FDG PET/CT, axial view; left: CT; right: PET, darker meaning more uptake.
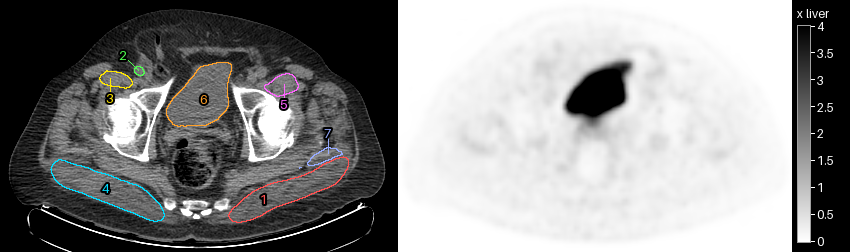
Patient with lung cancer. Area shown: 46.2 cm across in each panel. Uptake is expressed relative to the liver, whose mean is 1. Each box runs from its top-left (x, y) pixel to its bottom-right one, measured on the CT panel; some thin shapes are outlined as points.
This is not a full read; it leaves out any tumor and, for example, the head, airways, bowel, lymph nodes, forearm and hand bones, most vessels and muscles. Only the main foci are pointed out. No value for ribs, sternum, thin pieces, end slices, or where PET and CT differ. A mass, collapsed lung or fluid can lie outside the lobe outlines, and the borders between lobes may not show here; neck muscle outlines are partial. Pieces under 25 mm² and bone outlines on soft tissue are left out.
Pelvis.
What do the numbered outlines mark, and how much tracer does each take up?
1: left gluteus maximus, mean uptake 0.2 times the liver's
2: right femoral artery
3: right iliopsoas, mean uptake 0.3 times the liver's
4: right gluteus maximus, mean uptake 0.2 times the liver's
5: left iliopsoas, mean uptake 0.2 times the liver's
6: urinary bladder, peak over 4 x liver, where the scale ends
7: left gluteus medius
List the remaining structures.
Left femoral artery: (255, 67) to (266, 78)
Left femoral vein: (247, 73) to (256, 83)
Right femoral vein: (144, 72) to (152, 82)
Right gluteus medius: (49, 107) to (85, 159); mean uptake 0.4 times the liver's
Left gluteus minimus: outline (312, 105) (318, 110) (315, 129) (297, 154) (286, 157) (301, 141)
Right gluteus minimus: outline (83, 120) (87, 121) (91, 131) (106, 143) (112, 152) (93, 146) (82, 136) (79, 125)
Left ilium, acetabulum and superior pubic ramus: (234, 88) to (292, 161); mean uptake 0.3 times the liver's
Right ilium, acetabulum and superior pubic ramus: (105, 82) to (170, 161); mean uptake 0.4 times the liver's
Sacrum: (181, 200) to (210, 215) and (214, 199) to (228, 210) and (164, 199) to (174, 209)
Left femur: (259, 102) to (292, 138); mean uptake 0.1 times the liver's
Right femur: (104, 98) to (140, 136); mean uptake 0.2 times the liver's